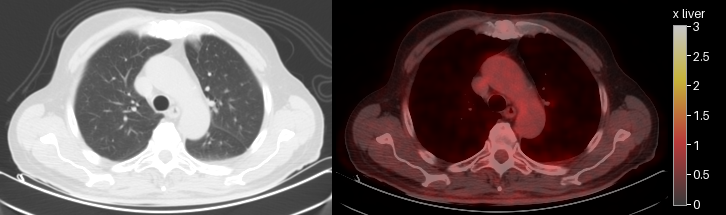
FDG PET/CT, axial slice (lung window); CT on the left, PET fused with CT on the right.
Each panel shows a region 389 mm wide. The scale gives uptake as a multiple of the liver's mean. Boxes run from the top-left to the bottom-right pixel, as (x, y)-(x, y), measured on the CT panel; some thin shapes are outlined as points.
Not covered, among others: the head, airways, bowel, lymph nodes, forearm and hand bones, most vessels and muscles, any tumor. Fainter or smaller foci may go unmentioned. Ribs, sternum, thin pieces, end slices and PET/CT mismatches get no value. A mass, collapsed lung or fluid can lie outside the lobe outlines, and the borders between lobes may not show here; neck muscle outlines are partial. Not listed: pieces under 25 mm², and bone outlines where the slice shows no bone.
The slice passes through the chest.
| Structure | Location | Uptake |
|---|---|---|
| left lower lobe | (185, 126)-(247, 163) | mean uptake 0.4 times the liver's |
| left upper lobe | (184, 34)-(263, 147) | mean uptake 0.2 times the liver's |
| right upper lobe | (74, 30)-(170, 161) | mean uptake 0.3 times the liver's |
| aorta | (149, 56)-(210, 138) | mean uptake 0.7 times the liver's |
| left deep back muscles | (168, 170)-(192, 188) | mean uptake 0.3 times the liver's |
| right deep back muscles | (135, 168)-(160, 187) | mean uptake 0.4 times the liver's |
| left scapula | outline (285, 129) (292, 132) (293, 135) (290, 138) (281, 141) (276, 152) (265, 162) (253, 169) (248, 170) (242, 176) (243, 183) (226, 183) (225, 181) (227, 177) (236, 176) (247, 169) (256, 167) (271, 155) (277, 147) (277, 141) (280, 133) | - |
| right scapula | outline (47, 134) (54, 135) (59, 153) (65, 159) (84, 167) (93, 174) (109, 174) (113, 181) (100, 179) (87, 185) (89, 176) (82, 168) (62, 159) (54, 144) (44, 143) (40, 139) | - |
| sternum | (154, 20)-(183, 39) | - |
| vertebrae (parts of two levels) | (153, 123)-(179, 142) and outline (156, 143) (173, 146) (176, 156) (194, 171) (189, 174) (176, 166) (164, 176) (155, 166) (136, 171) (138, 164) (154, 154) | - |
| right ribs | (69, 109)-(77, 136) and outline (151, 142) (153, 146) (150, 153) (132, 168) (122, 171) (111, 170) (113, 166) (140, 155) and (84, 151)-(99, 163) | - |
| left ribs | (263, 85)-(270, 112) and (251, 131)-(265, 152) and outline (181, 144) (184, 151) (196, 161) (206, 165) (225, 167) (231, 172) (227, 175) (212, 174) (195, 168) (180, 156) (178, 148) | - |